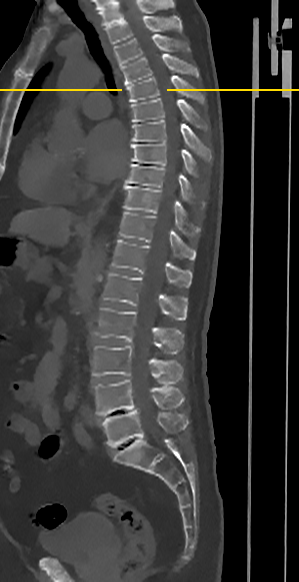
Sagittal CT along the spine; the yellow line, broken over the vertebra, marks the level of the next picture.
The slice is at T5.
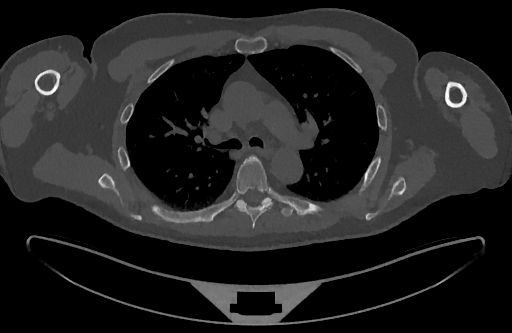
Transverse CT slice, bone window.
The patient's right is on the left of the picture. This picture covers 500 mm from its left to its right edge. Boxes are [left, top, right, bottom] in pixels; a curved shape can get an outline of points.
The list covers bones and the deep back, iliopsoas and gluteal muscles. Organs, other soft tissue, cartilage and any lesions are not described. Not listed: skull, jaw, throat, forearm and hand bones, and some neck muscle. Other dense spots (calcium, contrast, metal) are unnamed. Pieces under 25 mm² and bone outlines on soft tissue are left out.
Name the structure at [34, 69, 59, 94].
Right humerus.
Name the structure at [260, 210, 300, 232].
Left paraspinal muscles.
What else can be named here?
Part of T6: [278, 207, 292, 217] and [236, 199, 246, 206] and [261, 198, 271, 204]
Left scapula: outline 401,178 406,182 406,189 403,194 400,197 393,197 388,200 383,209 375,217 368,220 367,214 375,213 381,209 386,199 390,197 391,188
Right scapula: outline 103,175 108,175 112,179 115,189 119,191 120,198 130,205 128,211 132,214 139,214 140,220 125,214 126,208 121,203 120,198 112,190 101,187 100,178
Right rib 6: outline 234,192 236,199 210,221 169,221 152,209 154,205 174,213 199,211 227,200
Right rib 3: [147, 60, 173, 82]
Right rib 5: [118, 148, 130, 170]
Left rib 4: [377, 105, 387, 130]
Left rib 6: outline 270,188 284,197 307,200 325,211 301,214 275,198 270,193
Left humerus: [445, 81, 467, 108]
Sternum: [235, 36, 267, 53]
Right paraspinal muscles: [214, 211, 250, 233]
Left rib 5: [358, 157, 379, 193]
T5: [236, 159, 268, 194] and [239, 204, 271, 229]
Right rib 4: [120, 103, 133, 122]
Left rib 3: [331, 48, 360, 72]